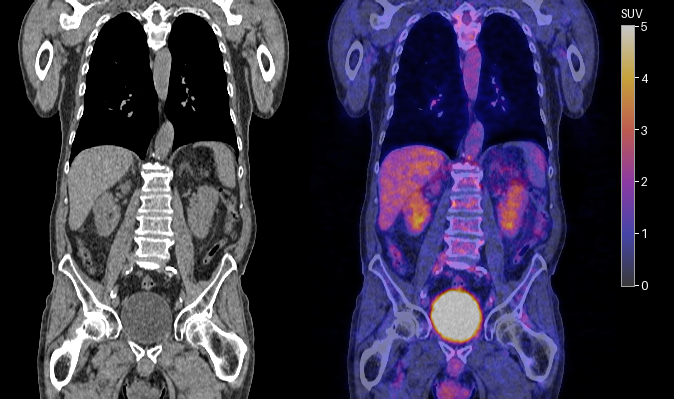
PET/CT with FDG, coronal reformat; left: CT; right: fused PET/CT.
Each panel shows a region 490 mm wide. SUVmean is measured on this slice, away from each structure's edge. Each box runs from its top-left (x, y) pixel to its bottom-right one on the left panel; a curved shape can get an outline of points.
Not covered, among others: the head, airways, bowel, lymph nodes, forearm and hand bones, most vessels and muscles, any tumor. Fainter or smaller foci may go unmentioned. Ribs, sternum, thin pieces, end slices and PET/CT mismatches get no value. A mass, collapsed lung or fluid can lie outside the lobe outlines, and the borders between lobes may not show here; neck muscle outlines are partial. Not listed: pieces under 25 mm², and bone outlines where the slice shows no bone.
The plane lies in the middle of the trunk.
Structures:
- Left adrenal gland: (179, 163) to (189, 173)
- Right adrenal gland: (130, 163) to (134, 173)
- Urinary bladder: (121, 298) to (171, 342); peak above SUV 5, the top of the scale
- Left kidney: (188, 185) to (218, 235); SUVmean 2.6, similar to the liver
- Right kidney: (93, 191) to (119, 235) and (120, 182) to (129, 192); SUVmean 2.8, above the liver
- Liver: (68, 144) to (131, 229); SUVmean 2.4
- Left lower lobe: (165, 37) to (237, 153); SUVmean 0.5, well below the liver
- Right lower lobe: (69, 62) to (156, 162); SUVmean 0.5, well below the liver
- Left upper lobe: (169, 13) to (222, 68); SUVmean 0.4, well below the liver
- Right upper lobe: (85, 13) to (147, 91); SUVmean 0.4, well below the liver
- Spleen: (193, 140) to (234, 186); SUVmean 1.3, below the liver
- Aorta: (153, 49) to (171, 100) and (155, 120) to (173, 156); SUVmean 1.7, below the liver
- Left iliac artery: (165, 266) to (175, 274) and (179, 292) to (184, 301)
- Right iliac artery: (121, 264) to (130, 274) and (111, 287) to (116, 297)
- Left iliac vein: (157, 264) to (164, 272)
- Left external iliac vein: (176, 300) to (181, 308)
- Right iliac vein: (127, 253) to (134, 265)
- Right external iliac vein: (112, 296) to (118, 306)
- Left deep back muscles: (158, 0) to (175, 6); SUVmean 0.9
- Right deep back muscles: (133, 0) to (149, 8); SUVmean 0.9
- Left gluteus medius: (227, 273) to (240, 323); SUVmean 0.7
- Right gluteus medius: (51, 285) to (64, 325); SUVmean 0.7
- Left gluteus minimus: (216, 281) to (229, 325); SUVmean 0.7
- Right gluteus minimus: (64, 275) to (76, 321); SUVmean 0.7
- Left iliopsoas: outline (176, 193) (187, 233) (189, 234) (193, 280) (206, 279) (216, 267) (216, 264) (220, 264) (213, 280) (190, 302) (184, 301) (185, 287) (180, 276) (176, 261) (176, 251) (174, 250) (176, 232) (173, 228) (174, 210) (172, 199); SUVmean 0.8
- Right iliopsoas: outline (133, 195) (136, 195) (138, 205) (135, 212) (131, 243) (126, 253) (125, 261) (109, 292) (109, 302) (108, 304) (102, 304) (98, 301) (91, 288) (80, 278) (78, 270) (81, 270) (94, 281) (102, 280) (115, 234) and (80, 356) to (83, 361); SUVmean 0.8
- Left ilium and acetabulum: outline (225, 253) (231, 255) (236, 264) (236, 269) (228, 272) (222, 279) (215, 292) (210, 316) (207, 319) (203, 317) (194, 319) (187, 326) (186, 331) (184, 330) (181, 338) (177, 340) (174, 336) (174, 320) (184, 307) (194, 302) (202, 293) (202, 290) (211, 284) (221, 267) (221, 260); SUVmean 0.9
- Left pubic bone: (148, 345) to (161, 362); SUVmean 1.3
- Right ilium and acetabulum: outline (66, 253) (69, 255) (79, 278) (90, 288) (95, 299) (102, 305) (111, 307) (118, 318) (121, 331) (114, 338) (110, 338) (104, 332) (103, 334) (101, 324) (98, 321) (92, 317) (85, 316) (84, 307) (70, 277) (58, 267) (59, 262); SUVmean 0.8
- Right pubic bone: (129, 341) to (142, 361); SUVmean 1.2
- Sacrum: (138, 260) to (155, 269)
- Left femur: (186, 318) to (246, 381); SUVmean 0.5
- Right femur: (50, 317) to (104, 391); SUVmean 0.5
- Left humerus: (257, 45) to (273, 81); SUVmean 0.6
- Right humerus: (35, 41) to (52, 80); SUVmean 0.7
- Left scapula: (212, 0) to (240, 25); SUVmean 0.8
- Right scapula: (60, 0) to (98, 29); SUVmean 0.8
- Vertebrae (parts of 9 levels): (146, 2) to (163, 12) and (160, 7) to (173, 20) and outline (138, 9) (140, 11) (145, 11) (146, 13) (152, 13) (150, 21) (152, 24) (154, 24) (154, 27) (149, 27) (148, 19) (141, 16) and (158, 22) to (165, 27) and (148, 28) to (166, 44) and (149, 43) to (161, 50) and (143, 163) to (163, 168) and (141, 170) to (172, 190) and (138, 195) to (172, 213) and (134, 215) to (172, 235) and (134, 238) to (173, 258); SUVmean 1.8
- Right ribs: (129, 11) to (139, 18) and (96, 15) to (108, 25) and (144, 24) to (146, 31) and (89, 30) to (97, 40) and (85, 47) to (91, 55) and (82, 64) to (87, 74) and (79, 82) to (84, 95) and (77, 107) to (83, 119) and (69, 131) to (74, 143) and (65, 161) to (67, 171)
- Left ribs: (174, 7) to (208, 18) and (167, 22) to (170, 29) and (212, 24) to (220, 36) and (219, 43) to (224, 51) and (223, 62) to (229, 72) and (227, 82) to (232, 96) and (230, 109) to (234, 123) and (237, 137) to (241, 149) and (238, 167) to (242, 177)
Increased uptake in or close to the urinary bladder lies at (121, 290) to (169, 340); peak above SUV 5, the top of the scale. On PET there is increased uptake at (109, 217) to (111, 220), in or next to the right kidney (peak SUV 4.1 in this picture).